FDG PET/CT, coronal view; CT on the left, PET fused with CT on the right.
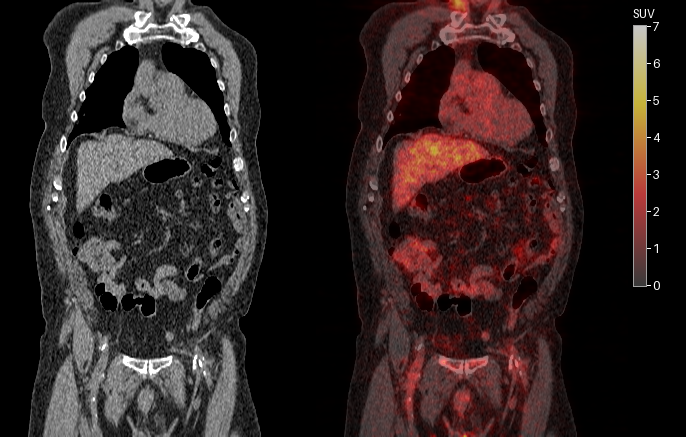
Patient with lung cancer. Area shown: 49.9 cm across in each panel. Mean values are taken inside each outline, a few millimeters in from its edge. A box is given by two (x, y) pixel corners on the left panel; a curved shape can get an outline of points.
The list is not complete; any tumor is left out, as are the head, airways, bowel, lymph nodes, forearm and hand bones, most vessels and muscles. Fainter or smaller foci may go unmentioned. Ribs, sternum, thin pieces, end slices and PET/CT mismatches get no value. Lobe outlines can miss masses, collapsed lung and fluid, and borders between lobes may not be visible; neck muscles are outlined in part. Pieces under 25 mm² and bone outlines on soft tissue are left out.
The plane lies in the front part of the trunk.
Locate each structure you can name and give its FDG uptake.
| Structure | Location | Uptake |
|---|---|---|
| liver | (76, 133)-(171, 211) | SUVmean about 2.7 |
| right lower lobe | outline (76, 126) (90, 130) (82, 130) (81, 132) (73, 136) (68, 143) (68, 137) | - |
| right middle lobe | (79, 84)-(128, 130) | SUVmean about 0.4 |
| left upper lobe | outline (167, 43) (178, 45) (182, 49) (194, 49) (205, 54) (213, 68) (215, 83) (221, 94) (222, 110) (229, 129) (229, 143) (223, 140) (216, 116) (211, 107) (178, 74) (171, 72) (166, 67) (162, 49) | SUVmean about 0.4 |
| right upper lobe | (93, 47)-(137, 89) | SUVmean about 0.4 |
| stomach | (141, 156)-(190, 183) | SUVmean about 0.7 |
| myocardium | (176, 98)-(215, 140) | SUVmean about 1.4 |
| right atrium | (121, 88)-(145, 132) | SUVmean about 1.4 |
| left ventricle | (190, 107)-(211, 132) | SUVmean about 1.3 |
| right ventricle | (145, 83)-(199, 143) | SUVmean about 1.7 |
| aorta | (135, 62)-(154, 102) | SUVmean about 1.9 |
| left femoral artery | (194, 345)-(204, 367) | - |
| right external iliac or femoral artery | (98, 336)-(107, 350) | - |
| right femoral vein | (97, 345)-(107, 370) | SUVmean about 1.5 |
| pulmonary artery | (155, 73)-(179, 87) | SUVmean about 2.1 |
| right iliopsoas | (72, 313)-(95, 372) | SUVmean about 0.4 |
| left pubic bone | (149, 356)-(171, 374) | SUVmean about 1.9 |
| right pubic bone | (122, 356)-(146, 374) | SUVmean about 1.8 |
| left clavicle | (171, 13)-(189, 27) | SUVmean about 0.7 |
| right clavicle | (134, 11)-(149, 27) | SUVmean about 1.1 |
| sternum | (140, 19)-(181, 40) | - |
| right ribs | (124, 26)-(134, 40) and (115, 41)-(121, 50) and (101, 54)-(106, 63) and (89, 73)-(93, 82) and (80, 92)-(84, 100) and (71, 111)-(76, 121) and (60, 137)-(65, 149) and (52, 178)-(57, 188) | - |
| left ribs | (189, 30)-(198, 40) and (196, 43)-(204, 50) and (211, 58)-(215, 67) and (218, 81)-(223, 91) and (224, 105)-(228, 115) and (230, 129)-(235, 140) and (233, 158)-(242, 170) | - |
There is a focus of increased uptake in the lower neck, right of the midline (peak SUV 4.2 in this picture), at (137, 0)-(146, 5).